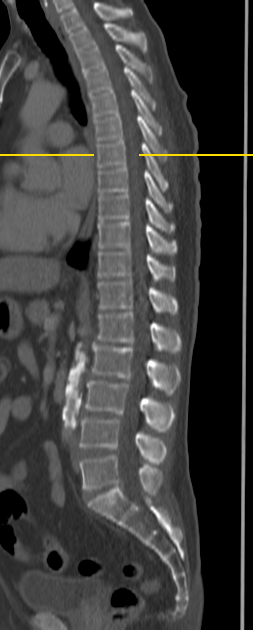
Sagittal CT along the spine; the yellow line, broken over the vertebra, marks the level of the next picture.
The slice is at T7.
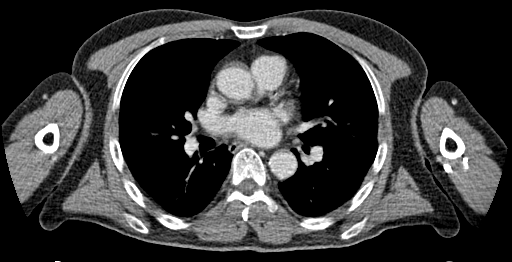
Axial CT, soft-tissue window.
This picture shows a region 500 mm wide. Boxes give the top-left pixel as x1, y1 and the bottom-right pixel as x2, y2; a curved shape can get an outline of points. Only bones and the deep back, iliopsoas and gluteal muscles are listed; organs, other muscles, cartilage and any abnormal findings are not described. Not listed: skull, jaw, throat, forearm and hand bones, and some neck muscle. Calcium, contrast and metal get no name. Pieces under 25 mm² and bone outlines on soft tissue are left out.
Part of T6 at x1=243 y1=208 x2=248 y2=219. The T7 vertebra is at x1=232 y1=149 x2=265 y2=185 and outline 235,191 248,197 262,191 273,200 276,210 271,212 268,203 262,199 255,199 248,204 237,198 228,201 228,197. The left rib 4 is at x1=363 y1=66 x2=384 y2=113. The left rib 5 is at x1=374 y1=145 x2=385 y2=173. Left rib 6 at x1=349 y1=183 x2=371 y2=210. Left rib 7 at x1=300 y1=219 x2=330 y2=228. The right rib 4 is at outline 144,52 126,77 119,104 114,108 115,92 124,71 132,60. Right rib 5: x1=111 y1=140 x2=122 y2=171. Right rib 6 at x1=126 y1=182 x2=143 y2=205. The right rib 7 is at x1=160 y1=216 x2=190 y2=228. The sternum is at x1=232 y1=25 x2=266 y2=37. The left humerus is at x1=440 y1=128 x2=464 y2=161. Right humerus: x1=35 y1=123 x2=58 y2=153. Left scapula: x1=343 y1=223 x2=362 y2=237. Right scapula: x1=129 y1=217 x2=146 y2=232. The left paraspinal muscles are at x1=251 y1=205 x2=288 y2=235. The right paraspinal muscles are at x1=204 y1=202 x2=242 y2=235.